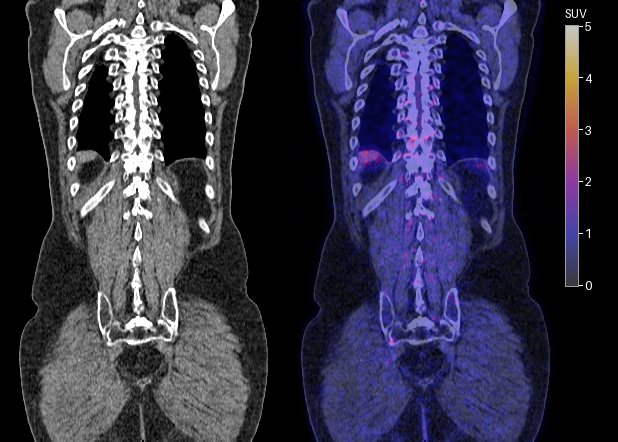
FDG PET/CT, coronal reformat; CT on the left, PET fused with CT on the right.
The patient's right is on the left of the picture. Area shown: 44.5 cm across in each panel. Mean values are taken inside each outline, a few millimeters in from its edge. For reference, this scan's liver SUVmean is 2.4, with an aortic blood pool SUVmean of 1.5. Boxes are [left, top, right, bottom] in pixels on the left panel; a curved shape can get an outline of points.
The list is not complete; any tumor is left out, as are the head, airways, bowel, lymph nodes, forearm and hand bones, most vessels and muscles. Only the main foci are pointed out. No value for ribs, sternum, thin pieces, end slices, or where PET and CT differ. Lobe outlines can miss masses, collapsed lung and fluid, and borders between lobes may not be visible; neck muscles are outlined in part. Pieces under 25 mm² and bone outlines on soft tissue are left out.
The plane lies in the back part of the trunk.
On this slice:
- Liver: [77, 152, 95, 160]
- Left lower lobe: [158, 45, 204, 162]; SUVmean 0.6, well below the liver
- Right lower lobe: [77, 67, 113, 158]; SUVmean 0.6, well below the liver
- Left upper lobe: [166, 36, 184, 48]
- Left deep back muscles: [140, 182, 182, 317] and [143, 0, 163, 27]; SUVmean 0.9
- Right deep back muscles: [89, 184, 133, 321] and [118, 0, 136, 35]; SUVmean 0.8
- Left gluteus maximus: [155, 296, 243, 441]; SUVmean 0.6
- Right gluteus maximus: [49, 303, 127, 441]; SUVmean 0.6
- Left ilium: [162, 288, 177, 332]; SUVmean 1.0
- Right ilium: [97, 292, 111, 330]; SUVmean 0.9
- Sacrum: [108, 305, 171, 345]; SUVmean 0.7
- Left scapula: outline 224,0 231,0 233,8 232,12 229,13 225,20 217,26 217,29 215,30 213,36 213,46 215,47 215,50 218,54 218,78 217,83 213,89 211,87 211,84 216,76 218,68 216,54 212,46 210,34 202,29 201,26 213,26 219,20 219,15; SUVmean 0.9
- Right scapula: outline 56,7 62,9 67,29 71,34 86,34 77,38 67,49 64,72 69,85 66,89 63,87 62,67 70,37 56,18 54,12; SUVmean 1.1
- Vertebrae (parts of 17 levels): [138, 0, 143, 8] and [136, 13, 142, 23] and [119, 21, 123, 27] and [152, 21, 159, 31] and [132, 26, 144, 38] and [117, 34, 127, 44] and [127, 36, 155, 53] and [115, 51, 154, 66] and [117, 67, 133, 81] and [136, 67, 151, 81] and [138, 79, 151, 96] and [120, 81, 132, 96] and [120, 96, 135, 115] and [139, 96, 151, 115] and [122, 112, 135, 134] and [138, 114, 151, 132] and [122, 133, 151, 153] and [120, 154, 152, 171] and [123, 170, 127, 181] and [144, 170, 149, 179] and [127, 176, 146, 196] and [145, 185, 149, 198] and [123, 189, 127, 196] and [132, 199, 146, 214] and [147, 212, 151, 216] and [134, 223, 140, 241] and [132, 245, 140, 265] and [132, 268, 140, 286] and [134, 288, 140, 304]; SUVmean 1.2
- Right ribs: outline 110,21 116,21 110,29 104,31 94,40 92,40 101,26 and outline 108,34 115,34 116,42 111,40 110,42 101,44 89,54 85,61 83,61 85,52 97,47 and [103, 49, 117, 59] and [108, 64, 118, 74] and [79, 66, 91, 78] and [114, 79, 120, 89] and [75, 84, 85, 95] and [115, 94, 122, 108] and [73, 99, 82, 111] and [115, 110, 122, 121] and [70, 116, 77, 128] and [115, 129, 121, 138] and [68, 137, 74, 149] and [109, 154, 118, 160] and [68, 157, 74, 169] and [71, 182, 78, 194] and outline 109,182 112,182 111,186 102,198 82,214 82,208 87,200
- Left ribs: outline 159,22 168,22 179,30 189,32 194,37 196,44 179,31 174,31 173,29 159,29 and [155, 36, 163, 42] and [152, 49, 159, 57] and [194, 51, 202, 61] and [197, 64, 205, 72] and [152, 64, 157, 72] and [199, 79, 207, 87] and [150, 79, 157, 87] and [150, 94, 156, 104] and [202, 96, 208, 106] and [204, 112, 210, 123] and [150, 112, 158, 124] and [153, 129, 159, 138] and [205, 133, 212, 145] and [155, 152, 163, 160] and [205, 157, 212, 168] and outline 159,178 169,185 171,192 177,201 174,201 170,198 169,195 164,192 163,189 159,186 157,181 and [205, 184, 210, 196] and [199, 217, 208, 229]